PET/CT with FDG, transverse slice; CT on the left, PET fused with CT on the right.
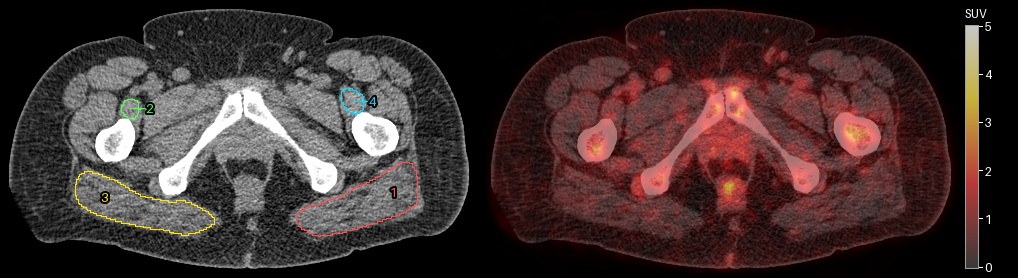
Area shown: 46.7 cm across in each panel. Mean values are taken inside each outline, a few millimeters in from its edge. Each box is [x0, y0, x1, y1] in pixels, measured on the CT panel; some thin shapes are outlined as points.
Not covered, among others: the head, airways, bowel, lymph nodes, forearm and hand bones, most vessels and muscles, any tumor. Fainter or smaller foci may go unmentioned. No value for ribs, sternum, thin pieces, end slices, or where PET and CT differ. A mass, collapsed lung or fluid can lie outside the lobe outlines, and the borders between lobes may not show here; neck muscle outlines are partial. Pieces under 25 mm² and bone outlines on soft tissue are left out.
Pelvic level.
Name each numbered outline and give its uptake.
1: left gluteus maximus, SUVmean about 0.5
2: right iliopsoas, SUVmean about 0.9
3: right gluteus maximus, SUVmean about 0.6
4: left iliopsoas, SUVmean about 0.9
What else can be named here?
Left ischium and pubic bone: outline 252,85 286,135 307,156 331,163 336,168 336,183 326,192 313,189 306,165 291,147 246,116 243,91; SUVmean about 1.5
Right ischium and pubic bone: outline 236,91 239,91 242,103 239,118 216,133 195,154 182,192 172,195 164,192 159,173 189,153 215,121 229,94; SUVmean about 1.6
Left femur: [351, 112, 398, 156]; SUVmean about 1.8
Right femur: [95, 119, 134, 161]; SUVmean about 1.5